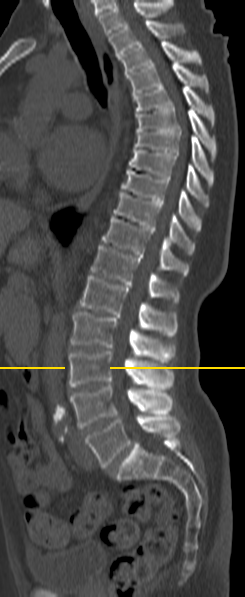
The yellow line on this side view shows where the following axial slice lies.
The slice is at L3.
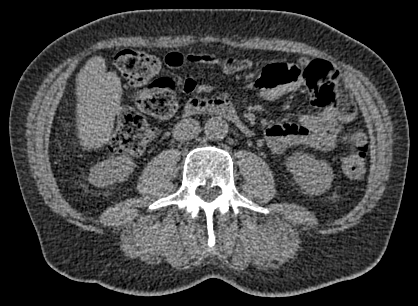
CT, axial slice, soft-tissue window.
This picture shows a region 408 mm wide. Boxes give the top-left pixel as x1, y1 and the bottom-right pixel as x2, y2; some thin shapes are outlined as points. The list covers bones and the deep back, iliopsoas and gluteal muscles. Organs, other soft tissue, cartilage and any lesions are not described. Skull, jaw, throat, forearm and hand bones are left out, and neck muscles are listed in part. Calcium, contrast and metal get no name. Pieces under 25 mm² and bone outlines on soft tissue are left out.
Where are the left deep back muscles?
At x1=218 y1=212 x2=294 y2=267.
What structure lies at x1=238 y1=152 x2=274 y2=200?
Left psoas.
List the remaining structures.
Right psoas: x1=138 y1=149 x2=178 y2=196
L3 vertebra: outline 198,148 217,148 226,152 231,157 232,184 237,193 268,211 264,213 238,205 235,213 229,199 226,210 218,205 212,211 212,245 209,245 207,215 201,205 189,210 186,205 179,207 172,202 150,208 155,201 169,197 181,188 185,158
Right deep back muscles: x1=124 y1=211 x2=204 y2=265
Part of L2: x1=193 y1=208 x2=197 y2=216